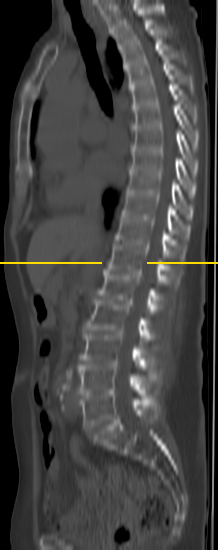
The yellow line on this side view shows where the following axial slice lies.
The line crosses the T12 vertebral body.
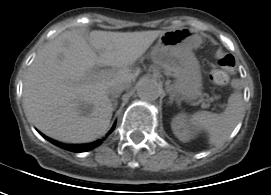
CT, axial slice, soft-tissue window.
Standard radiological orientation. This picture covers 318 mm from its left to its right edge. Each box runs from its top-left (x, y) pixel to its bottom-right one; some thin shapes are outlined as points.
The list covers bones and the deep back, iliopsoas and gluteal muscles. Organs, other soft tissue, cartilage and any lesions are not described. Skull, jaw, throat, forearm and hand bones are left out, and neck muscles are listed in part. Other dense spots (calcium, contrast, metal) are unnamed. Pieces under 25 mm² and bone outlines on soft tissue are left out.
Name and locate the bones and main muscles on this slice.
| Structure | Location |
|---|---|
| T12 vertebra | (118, 102) to (156, 153) |
| left 8th rib | (239, 66) to (245, 77) |
| left 9th rib | (245, 88) to (249, 100) |
| left 10th rib | (231, 123) to (240, 137) |
| left 11th rib | (195, 152) to (208, 158) |
| left 12th rib | (154, 135) to (167, 145) |
| right 8th rib | (26, 54) to (34, 65) |
| right 9th rib | (17, 81) to (21, 95) |
| right 10th rib | (32, 128) to (43, 141) |
| right 11th rib | (76, 153) to (87, 156) |
| left deep back muscles | (139, 150) to (186, 170) |
| right deep back muscles | (89, 148) to (129, 165) |